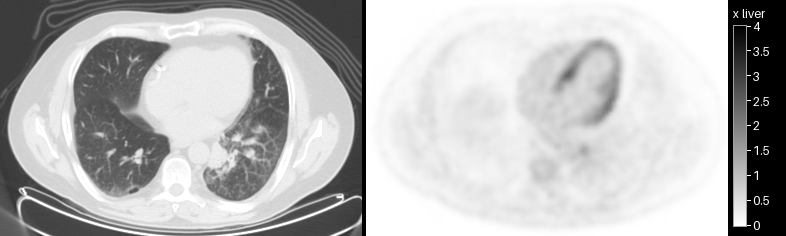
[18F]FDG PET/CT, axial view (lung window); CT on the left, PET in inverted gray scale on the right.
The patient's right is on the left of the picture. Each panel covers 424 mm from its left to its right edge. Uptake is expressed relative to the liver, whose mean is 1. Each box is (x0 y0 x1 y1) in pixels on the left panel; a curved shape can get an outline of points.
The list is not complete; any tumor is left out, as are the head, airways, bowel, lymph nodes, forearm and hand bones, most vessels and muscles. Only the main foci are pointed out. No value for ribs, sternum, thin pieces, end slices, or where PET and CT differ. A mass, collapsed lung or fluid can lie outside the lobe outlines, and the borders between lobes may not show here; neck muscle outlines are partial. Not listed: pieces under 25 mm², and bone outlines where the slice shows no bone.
Chest.
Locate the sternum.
At (164 22 198 39).
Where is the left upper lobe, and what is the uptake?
At (236 37 289 122); mean uptake 0.2 times the liver's.
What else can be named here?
Left lower lobe: (203 112 287 200); mean uptake 0.4 times the liver's
Right ventricle: (163 46 216 94); mean uptake 0.7 times the liver's
Left ribs: (285 69 294 114) and outline 288,148 290,148 290,155 286,167 281,178 274,186 277,170 and (218 201 247 211)
Left scapula: (294 122 321 166)
Right lower lobe: (73 98 170 197); mean uptake 0.3 times the liver's
Right deep back muscles: (135 201 171 217); mean uptake 0.4 times the liver's
Right atrium: (143 76 181 120); mean uptake 0.6 times the liver's
Left ventricle: (186 56 241 119); mean uptake 0.7 times the liver's
Left atrium: (165 106 216 141); mean uptake 0.7 times the liver's
Aorta: (187 142 209 163); mean uptake 0.7 times the liver's
Right scapula: (36 119 57 157)
Vertebrae (parts of two levels): outline 176,158 187,164 190,179 187,191 200,197 204,202 202,206 188,199 152,200 162,193 178,197 185,191 178,182 168,187 162,182 164,165 and (172 204 177 210); mean uptake 0.8 times the liver's
Right middle lobe: (73 37 168 115); mean uptake 0.2 times the liver's
Myocardium: outline 227,48 237,49 247,58 250,85 240,111 233,118 221,122 218,120 233,106 241,90 241,65 234,57 227,55 219,59 205,83 198,89 186,95 185,93 209,59 217,51; mean uptake 1.8 times the liver's
Right ribs: (69 56 81 82) and (63 115 71 145) and outline 75,167 80,168 88,182 103,200 97,199 89,192 81,182
Left deep back muscles: (180 203 216 218); mean uptake 0.4 times the liver's